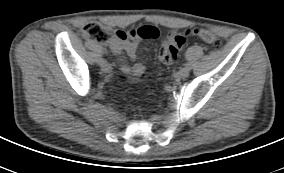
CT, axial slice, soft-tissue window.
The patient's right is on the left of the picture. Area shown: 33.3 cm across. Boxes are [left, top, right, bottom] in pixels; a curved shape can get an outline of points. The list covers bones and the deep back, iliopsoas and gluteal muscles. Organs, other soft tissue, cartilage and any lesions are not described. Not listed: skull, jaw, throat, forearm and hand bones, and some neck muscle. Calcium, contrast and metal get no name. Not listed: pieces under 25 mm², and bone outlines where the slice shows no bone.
Pelvic level.
Anatomy:
- Left ilium: outline 249,33 254,37 231,72 192,115 181,119 180,105 186,87 194,79 216,68
- Right ilium: [55, 32, 88, 95]
- Sacrum: [106, 122, 174, 153] and [174, 88, 184, 110] and [174, 112, 178, 124]
- Left gluteus maximus: [171, 112, 248, 150]
- Right gluteus maximus: outline 28,90 51,107 98,130 105,145 96,148 42,125 29,108 26,95
- Left gluteus medius: [204, 53, 263, 116]
- Right gluteus medius: outline 27,38 33,41 41,64 58,90 73,102 73,108 44,100 28,88 19,57 19,46
- Left gluteus minimus: outline 250,45 256,47 257,53 245,72 227,88 216,92 216,88 234,70
- Right gluteus minimus: outline 43,35 50,40 52,53 69,88 55,79 41,56 39,37
- Left iliopsoas: [185, 35, 242, 74]
- Right iliopsoas: outline 54,24 64,26 84,43 97,45 99,56 91,62 84,61 67,35 52,28